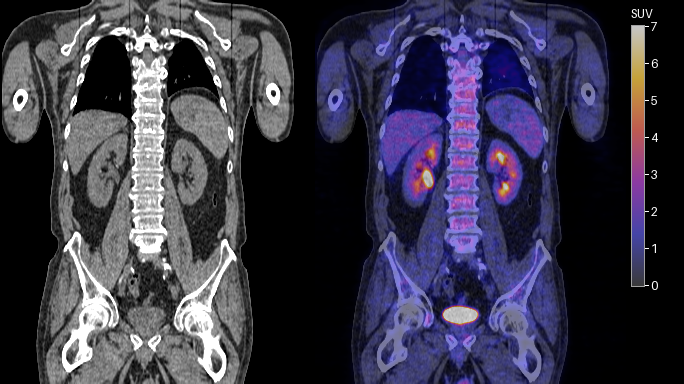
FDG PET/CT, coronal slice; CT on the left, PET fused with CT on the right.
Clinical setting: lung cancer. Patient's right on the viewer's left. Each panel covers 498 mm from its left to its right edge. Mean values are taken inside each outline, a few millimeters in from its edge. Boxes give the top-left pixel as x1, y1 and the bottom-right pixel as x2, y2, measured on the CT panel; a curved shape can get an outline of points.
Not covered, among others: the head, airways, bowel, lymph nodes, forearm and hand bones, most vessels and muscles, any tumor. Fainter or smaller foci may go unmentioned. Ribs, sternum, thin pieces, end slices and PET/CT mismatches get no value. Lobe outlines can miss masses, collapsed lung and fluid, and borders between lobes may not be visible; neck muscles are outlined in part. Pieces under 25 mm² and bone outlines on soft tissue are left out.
The plane lies in the back part of the trunk.
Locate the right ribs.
At x1=102 y1=24 x2=107 y2=27 and x1=110 y1=28 x2=126 y2=35 and x1=86 y1=37 x2=99 y2=50 and x1=126 y1=43 x2=132 y2=50 and x1=81 y1=54 x2=89 y2=66 and x1=132 y1=56 x2=136 y2=65 and x1=133 y1=71 x2=135 y2=78 and x1=77 y1=73 x2=83 y2=85 and x1=70 y1=96 x2=76 y2=110 and x1=65 y1=124 x2=69 y2=138 and x1=63 y1=161 x2=67 y2=169.
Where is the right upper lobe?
At x1=96 y1=37 x2=116 y2=50.
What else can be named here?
Left ribs: outline 170,30 180,30 180,31 181,32 184,32 184,33 185,34 187,34 187,35 188,36 191,36 192,37 198,37 198,38 199,39 201,39 201,40 202,41 203,41 203,42 206,47 206,50 205,50 205,49 204,48 203,48 203,47 202,46 200,46 200,45 199,44 198,44 198,43 197,42 196,42 196,41 195,40 192,40 192,39 191,38 190,38 190,37 189,36 180,36 179,35 173,35 173,34 172,33 170,33 and x1=163 y1=43 x2=173 y2=48 and x1=205 y1=56 x2=213 y2=68 and x1=158 y1=56 x2=165 y2=66 and x1=161 y1=67 x2=166 y2=78 and x1=213 y1=75 x2=220 y2=87 and x1=220 y1=97 x2=226 y2=111 and x1=227 y1=127 x2=232 y2=141 and x1=227 y1=161 x2=231 y2=171
Right lower lobe: x1=73 y1=41 x2=130 y2=119; SUVmean about 0.6
Left ilium and acetabulum: outline 222,240 226,240 235,259 231,259 228,262 218,279 210,298 210,310 207,312 194,310 188,316 183,316 181,318 182,329 177,329 174,325 174,317 178,305 182,298 199,287 208,275 214,271 220,259; SUVmean about 1.2
Liver: x1=67 y1=111 x2=126 y2=173; SUVmean about 1.8
Right ilium and acetabulum: outline 75,230 80,234 80,256 83,263 93,273 97,282 109,292 116,305 118,321 113,327 109,325 110,317 107,317 101,308 82,304 84,290 82,289 80,273 70,251 67,248 64,250; SUVmean about 1.2
Vertebrae (parts of 15 levels): x1=145 y1=15 x2=147 y2=21 and x1=144 y1=26 x2=149 y2=33 and x1=128 y1=28 x2=135 y2=36 and x1=161 y1=28 x2=166 y2=36 and x1=136 y1=34 x2=156 y2=44 and x1=134 y1=45 x2=143 y2=51 and x1=150 y1=45 x2=162 y2=51 and x1=136 y1=60 x2=158 y2=74 and x1=135 y1=75 x2=160 y2=87 and x1=135 y1=88 x2=162 y2=102 and x1=134 y1=103 x2=163 y2=117 and x1=133 y1=118 x2=163 y2=132 and x1=133 y1=137 x2=163 y2=151 and x1=133 y1=154 x2=162 y2=169 and x1=133 y1=174 x2=163 y2=190 and x1=129 y1=195 x2=163 y2=211 and x1=131 y1=215 x2=166 y2=233 and x1=136 y1=236 x2=163 y2=252; SUVmean about 2.4
Left kidney: x1=171 y1=139 x2=207 y2=203; SUVmean about 2.7
Left iliac vein: x1=152 y1=257 x2=163 y2=267
Urinary bladder: x1=127 y1=307 x2=165 y2=321; peak over SUV 7, where the scale ends
Right pubic bone: x1=131 y1=333 x2=141 y2=349; SUVmean about 1.6
Left lower lobe: x1=167 y1=39 x2=216 y2=95; SUVmean about 1.2
Right femur: x1=62 y1=303 x2=107 y2=372; SUVmean about 0.7
Left gluteus medius: x1=227 y1=262 x2=240 y2=317; SUVmean about 0.8
Right adrenal gland: x1=124 y1=127 x2=127 y2=132
Left scapula: outline 196,11 204,19 210,22 217,36 221,39 228,39 229,46 227,50 222,48 219,39 213,35 211,26 206,21 197,18; SUVmean about 1.5
Right gluteus minimus: x1=67 y1=262 x2=80 y2=314; SUVmean about 0.8
Left humerus: x1=266 y1=82 x2=279 y2=104; SUVmean about 0.6
Right deep back muscles: x1=124 y1=11 x2=143 y2=33; SUVmean about 0.7
Left femur: x1=185 y1=309 x2=225 y2=381; SUVmean about 0.7
Right iliopsoas: x1=81 y1=174 x2=130 y2=287; SUVmean about 0.9
Right gluteus medius: x1=49 y1=253 x2=69 y2=317; SUVmean about 0.8
Left external iliac vein: x1=170 y1=283 x2=177 y2=299
Left iliac artery: x1=164 y1=260 x2=170 y2=269
Right iliac vein: x1=119 y1=260 x2=130 y2=295
Left gluteus minimus: x1=214 y1=273 x2=228 y2=321; SUVmean about 0.9
Left deep back muscles: x1=150 y1=11 x2=170 y2=35; SUVmean about 0.7
Right humerus: x1=13 y1=88 x2=26 y2=111; SUVmean about 1.2
Spleen: x1=170 y1=96 x2=226 y2=158; SUVmean about 1.7
Right kidney: x1=87 y1=133 x2=127 y2=207; SUVmean about 2.2
Left pubic bone: x1=148 y1=335 x2=160 y2=351; SUVmean about 1.7
Right scapula: outline 93,15 93,20 90,21 88,25 83,25 80,28 74,39 74,44 70,47 67,55 64,55 61,51 62,47 73,40 81,24 88,21
Left iliopsoas: outline 166,172 174,189 179,213 186,230 191,261 195,262 198,258 207,257 208,253 213,249 218,249 219,253 217,265 212,272 191,291 185,291 182,286 168,252 168,230 164,222 164,214 166,213 166,208 164,207 164,195 166,194 164,174; SUVmean about 0.8
On PET there is increased uptake at x1=177 y1=152 x2=191 y2=164, x1=183 y1=182 x2=193 y2=196 and x1=196 y1=172 x2=199 y2=177, in or next to the left kidney (brightest of these: peak over SUV 7, where the scale ends). On PET there is increased uptake at x1=100 y1=182 x2=103 y2=190, x1=106 y1=169 x2=118 y2=188 and x1=111 y1=148 x2=119 y2=158, in or next to the right kidney (brightest of these: peak over SUV 7, where the scale ends).